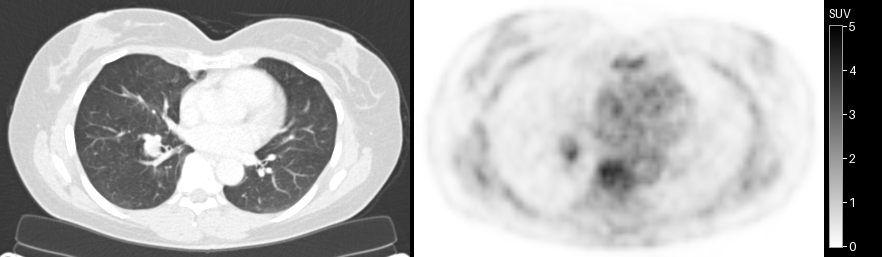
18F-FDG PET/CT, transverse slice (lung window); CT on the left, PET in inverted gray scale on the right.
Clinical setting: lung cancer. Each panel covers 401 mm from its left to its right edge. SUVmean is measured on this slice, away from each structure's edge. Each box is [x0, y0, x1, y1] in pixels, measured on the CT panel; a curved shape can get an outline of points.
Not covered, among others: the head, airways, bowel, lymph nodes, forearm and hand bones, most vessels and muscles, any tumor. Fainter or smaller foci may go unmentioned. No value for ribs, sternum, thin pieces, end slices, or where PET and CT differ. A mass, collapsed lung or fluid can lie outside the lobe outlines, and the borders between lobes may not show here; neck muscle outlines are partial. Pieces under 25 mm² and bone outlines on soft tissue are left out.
Chest.
Anatomy and uptake:
Left lower lobe: [223, 149, 328, 213]; SUVmean 0.6
Right lower lobe: [74, 101, 193, 210]; SUVmean 0.5
Right middle lobe: [82, 55, 193, 134]; SUVmean 0.5
Left upper lobe: [254, 57, 336, 159]; SUVmean 0.4
Right upper lobe: [192, 71, 205, 80] and [132, 54, 164, 60]
Left atrium: [189, 121, 258, 151]; SUVmean 1.9
Right atrium: [180, 85, 201, 119]; SUVmean 1.9
Right ventricle: [226, 71, 273, 104]; SUVmean 1.8
Aorta: [199, 91, 242, 120] and [215, 158, 242, 184]; SUVmean 2.0
Left deep back muscles: [202, 211, 247, 234]; SUVmean 1.1
Right deep back muscles: [154, 208, 191, 234]; SUVmean 0.9
Left scapula: [330, 171, 345, 188]
Right scapula: [52, 155, 70, 181]
Sternum: [194, 55, 230, 68]
Vertebra: [182, 155, 216, 191] and [180, 200, 216, 213]; SUVmean 3.4
Right ribs: [102, 52, 124, 64] and [74, 83, 85, 104] and [66, 126, 74, 156] and outline 83,178 112,208 127,216 117,216 98,204 86,190 and [170, 185, 182, 202]
Left ribs: [296, 63, 322, 79] and [334, 100, 342, 122] and [331, 143, 341, 167] and [215, 186, 225, 203] and [271, 188, 315, 221]